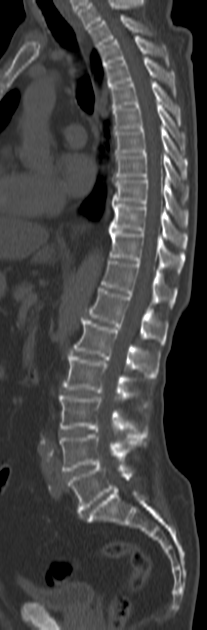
CT, side view through the middle of the spine, bone window.
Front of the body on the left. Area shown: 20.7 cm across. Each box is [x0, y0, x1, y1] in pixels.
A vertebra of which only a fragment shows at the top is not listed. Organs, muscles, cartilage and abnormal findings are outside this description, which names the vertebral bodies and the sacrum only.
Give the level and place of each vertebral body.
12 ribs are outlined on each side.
Levels are numbered from the top of the neck down, with 7 cervical, then 12 thoracic (whether or not they carry ribs), then lumbar. Counted this way, this spine has six lumbar vertebrae, the last being L6. Such a spine can be numbered in other ways too.
Vertebral levels from the top down:
T1: [79, 6, 98, 24]
T2: [91, 25, 109, 44]
T3: [101, 44, 121, 62]
T4: [106, 65, 128, 85]
T5: [111, 86, 136, 107]
T6: [114, 108, 142, 128]
T7: [117, 132, 144, 152]
T8: [119, 156, 146, 176]
T9: [117, 180, 146, 203]
T10: [113, 205, 144, 229]
T11: [111, 231, 144, 258]
T12: [103, 261, 138, 290]
L1: [95, 291, 128, 323]
L2: [77, 322, 115, 356]
L3: [65, 357, 104, 389]
L4: [62, 396, 100, 428]
L5: [62, 435, 99, 469]
L6: [70, 468, 109, 506]
Sacrum and coccyx: [87, 486, 184, 611]